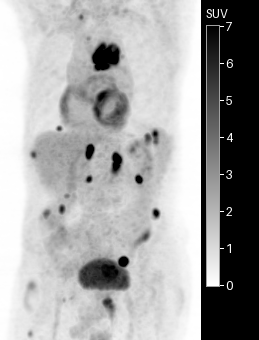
FDG PET of the trunk, maximum intensity projection, seen from 25° left of the front (left anterior oblique), shoulders to thighs, in inverted gray scale.
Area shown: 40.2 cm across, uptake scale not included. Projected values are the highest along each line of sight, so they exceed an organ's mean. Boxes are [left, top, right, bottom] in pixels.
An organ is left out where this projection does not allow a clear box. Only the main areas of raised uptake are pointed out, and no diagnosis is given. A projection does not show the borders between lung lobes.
[{"structure": "heart", "location": "[58, 74, 132, 132]", "uptake": "peak above SUV 7, the top of the scale"}, {"structure": "spleen", "location": "[135, 126, 172, 169]", "uptake": "projected value about SUV 1.9"}, {"structure": "liver", "location": "[30, 129, 107, 198]", "uptake": "projected value about SUV 2.3"}, {"structure": "left kidney", "location": "[117, 137, 157, 195]", "uptake": "peak above SUV 7, the top of the scale"}, {"structure": "right kidney", "location": "[55, 143, 96, 196]", "uptake": "peak above SUV 7, the top of the scale"}, {"structure": "urinary bladder", "location": "[76, 255, 131, 294]", "uptake": "peak above SUV 7, the top of the scale"}]
Increased uptake in the chest, near the midline covers [89, 41, 122, 72] (peak above SUV 7, the top of the scale). There is a focus of increased uptake over the pancreas (peak above SUV 7, the top of the scale), at [110, 161, 121, 174]. Focal uptake over the left gluteus medius, at [152, 209, 160, 217]: peak above SUV 7, the top of the scale. Focal uptake over the right iliopsoas, at [85, 174, 92, 183]: peak above SUV 7, the top of the scale. There is a focus of increased uptake over the spleen (peak above SUV 7, the top of the scale), at [152, 130, 158, 143]. A focus of increased uptake lies in the chest, right of the midline, at [56, 125, 62, 131]; peak SUV 5.5 in this picture.
Further increased uptake at [101, 297, 114, 310] and [140, 233, 149, 240] (brightest of these: peak SUV 6.0 in this picture) lies outside the named organs, though on this projection it may overlap them. There is also increased uptake at [58, 204, 65, 213] and [102, 270, 106, 277] on this projection (brightest of these: peak above SUV 7, the top of the scale).